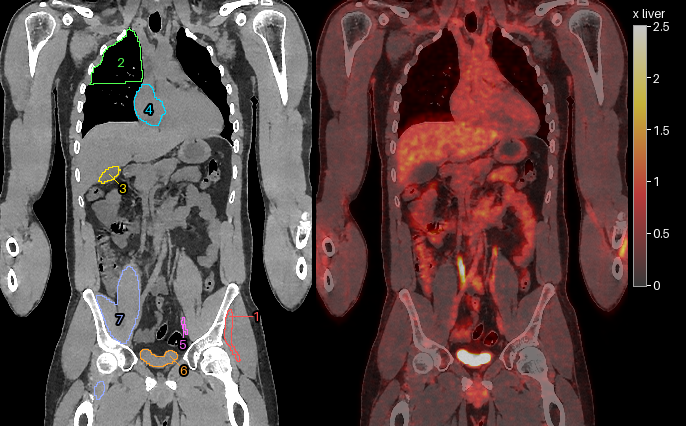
FDG PET/CT, coronal reformat; left: CT; right: fused PET/CT.
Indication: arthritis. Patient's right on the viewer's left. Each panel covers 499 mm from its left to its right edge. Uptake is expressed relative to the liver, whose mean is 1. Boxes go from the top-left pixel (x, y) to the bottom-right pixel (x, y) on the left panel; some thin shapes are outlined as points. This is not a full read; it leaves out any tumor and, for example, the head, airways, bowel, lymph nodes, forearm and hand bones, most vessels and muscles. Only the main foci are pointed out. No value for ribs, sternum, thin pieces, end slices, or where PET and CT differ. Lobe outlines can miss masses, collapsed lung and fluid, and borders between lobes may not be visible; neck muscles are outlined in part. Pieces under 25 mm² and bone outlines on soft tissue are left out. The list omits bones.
The plane lies in the front part of the trunk.
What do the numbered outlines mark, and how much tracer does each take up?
1: left gluteus minimus, mean uptake 0.3 times the liver's
2: right upper lobe, mean uptake 0.2 times the liver's
3: gallbladder, mean uptake 0.2 times the liver's
4: right atrium, mean uptake 0.8 times the liver's
5: left iliac vein
6: urinary bladder, peak above 2.5 times the liver's mean, the top of the scale
7: right iliopsoas, mean uptake 0.2 times the liver's
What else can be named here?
Liver: (79, 121) to (185, 190); here 1.0 times the whole liver's mean
Right lower lobe: outline (88, 111) (107, 112) (108, 114) (130, 119) (107, 119) (100, 123) (94, 123) (82, 134) (81, 125) (84, 119) (84, 112)
Right middle lobe: (82, 82) to (140, 119); mean uptake 0.2 times the liver's
Left upper lobe: outline (180, 27) (183, 27) (184, 33) (188, 37) (192, 37) (194, 41) (207, 49) (211, 63) (218, 67) (221, 84) (225, 87) (225, 101) (229, 109) (228, 120) (232, 124) (230, 139) (221, 134) (225, 124) (224, 116) (219, 106) (186, 73) (180, 63) (175, 51) (177, 50) (177, 34); mean uptake 0.2 times the liver's
Pancreas: (133, 157) to (177, 189); mean uptake 0.7 times the liver's
Stomach: (178, 136) to (210, 161); mean uptake 0.4 times the liver's
Myocardium: outline (180, 87) (187, 87) (201, 92) (217, 106) (222, 117) (222, 125) (217, 133) (202, 134) (182, 129) (169, 118) (166, 106) (170, 107) (186, 124) (197, 130) (215, 130) (218, 126) (218, 115) (213, 107) (201, 96) (180, 94) (177, 90); mean uptake 0.6 times the liver's
Left ventricle: (166, 91) to (217, 130); mean uptake 0.6 times the liver's
Right ventricle: (158, 107) to (182, 133); mean uptake 0.8 times the liver's
Aorta: (152, 45) to (172, 95) and (161, 237) to (165, 250); mean uptake 0.8 times the liver's
Left iliac artery: (173, 282) to (180, 305)
Right iliac artery: outline (159, 257) (161, 264) (154, 277) (153, 283) (144, 296) (140, 308) (141, 295) (147, 286) (148, 280)
Right iliac vein: (134, 309) to (140, 328)
Pulmonary artery: (164, 61) to (182, 83); mean uptake 0.8 times the liver's
Left gluteus medius: (232, 299) to (253, 358); mean uptake 0.2 times the liver's
Right gluteus medius: (63, 309) to (83, 364); mean uptake 0.3 times the liver's
Right gluteus minimus: (83, 304) to (93, 348); mean uptake 0.2 times the liver's
Left iliopsoas: (177, 261) to (224, 339); mean uptake 0.2 times the liver's
There is also increased uptake at (142, 259) to (147, 280) (peak above 2.5 times the liver's mean, the top of the scale), outside the named organs.